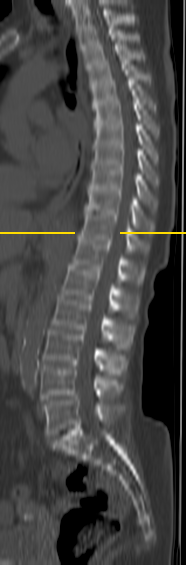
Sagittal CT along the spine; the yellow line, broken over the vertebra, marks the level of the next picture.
The line crosses the T11 vertebral body.
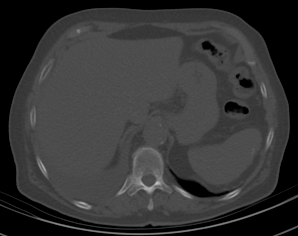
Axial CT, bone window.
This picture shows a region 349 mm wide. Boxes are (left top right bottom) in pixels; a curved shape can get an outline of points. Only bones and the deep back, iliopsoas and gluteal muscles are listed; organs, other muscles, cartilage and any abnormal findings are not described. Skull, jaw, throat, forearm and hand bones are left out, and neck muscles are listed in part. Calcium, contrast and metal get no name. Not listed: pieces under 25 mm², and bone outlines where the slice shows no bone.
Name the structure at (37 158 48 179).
Right rib 9.
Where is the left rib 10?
At (220 189 239 200).
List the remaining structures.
Part of T10: (148 200 152 209)
Right rib 8: (30 108 35 127)
Left rib 8: (260 83 267 98)
T11: (127 148 171 195)
Right rib 10: (74 201 91 209)
Right paraspinal muscles: (104 194 146 214)
Right rib 7: (39 63 51 83)
Left rib 11: (174 187 191 198)
Left rib 9: (266 129 273 149)
Left paraspinal muscles: (154 193 198 211)
Right rib 11: (117 178 131 195)